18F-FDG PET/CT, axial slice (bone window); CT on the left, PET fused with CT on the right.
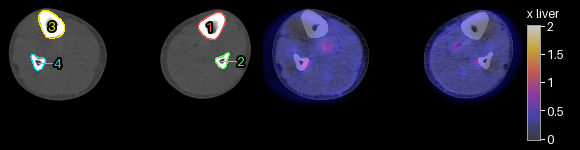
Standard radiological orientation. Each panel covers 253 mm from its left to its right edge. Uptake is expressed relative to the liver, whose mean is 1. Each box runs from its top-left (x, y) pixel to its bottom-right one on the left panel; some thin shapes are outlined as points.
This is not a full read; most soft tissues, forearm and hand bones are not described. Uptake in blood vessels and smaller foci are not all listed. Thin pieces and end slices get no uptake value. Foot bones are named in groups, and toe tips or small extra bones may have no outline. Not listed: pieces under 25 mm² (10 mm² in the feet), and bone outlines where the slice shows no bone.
Lower legs.
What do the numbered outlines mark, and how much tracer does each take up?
1: left tibia, mean uptake 0.2 times the liver's
2: left fibula
3: right tibia, mean uptake 0.3 times the liver's
4: right fibula